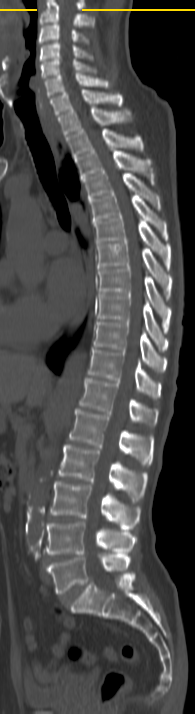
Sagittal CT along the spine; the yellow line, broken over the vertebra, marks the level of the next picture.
The line runs through the body of C2.
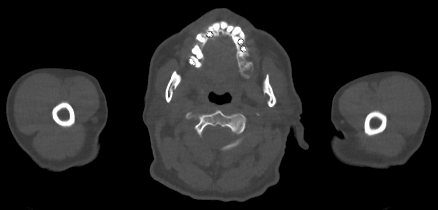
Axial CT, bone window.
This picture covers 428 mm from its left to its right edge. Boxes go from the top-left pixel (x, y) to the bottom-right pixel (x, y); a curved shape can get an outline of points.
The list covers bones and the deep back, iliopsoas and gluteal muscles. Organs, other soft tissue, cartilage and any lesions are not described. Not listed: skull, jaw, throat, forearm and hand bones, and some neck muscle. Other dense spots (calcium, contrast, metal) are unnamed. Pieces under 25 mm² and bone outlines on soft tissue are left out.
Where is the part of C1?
At (221, 142) to (237, 150) and (236, 122) to (245, 133).
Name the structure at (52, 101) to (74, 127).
Right humerus.
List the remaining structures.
Left humerus: (364, 110) to (386, 136)
C2 vertebra: (186, 111) to (244, 132)